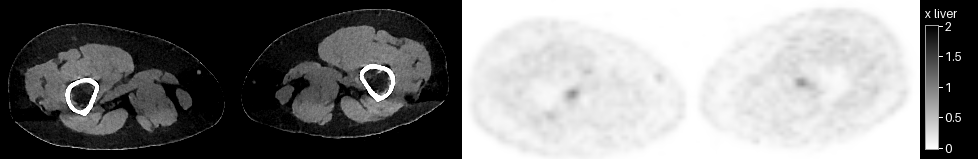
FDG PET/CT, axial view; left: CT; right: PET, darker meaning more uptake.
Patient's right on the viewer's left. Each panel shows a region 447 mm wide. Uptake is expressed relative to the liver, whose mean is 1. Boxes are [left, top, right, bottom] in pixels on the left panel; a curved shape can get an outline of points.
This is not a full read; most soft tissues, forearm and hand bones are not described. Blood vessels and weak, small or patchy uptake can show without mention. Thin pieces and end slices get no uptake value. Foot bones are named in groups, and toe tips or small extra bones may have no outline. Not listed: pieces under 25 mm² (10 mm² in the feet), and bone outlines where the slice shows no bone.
Thighs.
Structures:
Left femur: [360, 62, 395, 101]; mean uptake 0.1 times the liver's
Right femur: [65, 77, 98, 115]; mean uptake 0.1 times the liver's